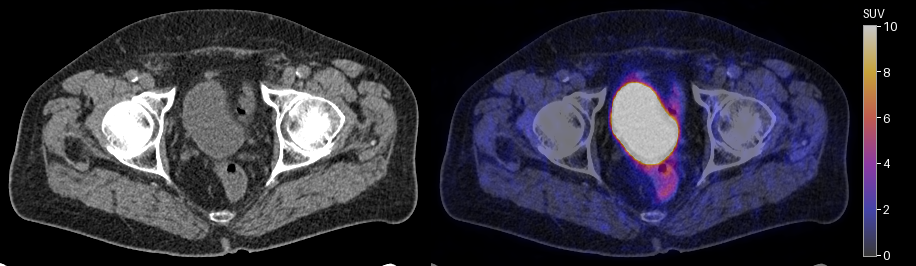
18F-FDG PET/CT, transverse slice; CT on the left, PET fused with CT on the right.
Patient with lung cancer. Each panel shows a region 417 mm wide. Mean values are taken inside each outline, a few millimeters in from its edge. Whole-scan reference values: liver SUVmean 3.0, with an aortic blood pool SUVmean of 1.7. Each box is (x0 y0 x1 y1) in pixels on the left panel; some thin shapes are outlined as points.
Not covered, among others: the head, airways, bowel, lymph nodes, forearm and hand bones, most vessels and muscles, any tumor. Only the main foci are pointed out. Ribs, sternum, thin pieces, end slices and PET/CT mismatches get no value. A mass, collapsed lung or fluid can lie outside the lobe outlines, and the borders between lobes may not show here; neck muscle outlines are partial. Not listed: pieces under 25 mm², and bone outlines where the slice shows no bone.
The slice passes through the pelvis.
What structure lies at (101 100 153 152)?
Right femur, SUVmean 0.4.
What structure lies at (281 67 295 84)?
Left femoral vein.
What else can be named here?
Right femoral vein: (139 73 154 87)
Coccyx or lowest sacrum: (210 212 232 221)
Right gluteus medius: (42 119 80 167); SUVmean 1.2
Urinary bladder: (182 79 244 155); peak above SUV 10, the top of the scale
Left gluteus maximus: (241 159 383 234); SUVmean 0.9
Right iliopsoas: (84 75 131 95); SUVmean 1.0
Left femoral artery: (296 65 309 78)
Right gluteus minimus: (72 116 97 152)
Left hip bone around the acetabulum: outline 261,84 272,90 295,90 308,95 285,121 301,144 310,147 326,145 328,154 311,163 278,172 270,180 279,158 279,138 276,113 262,97; SUVmean 0.8
Right femoral artery: (125 70 137 81)
Left iliopsoas: (307 68 345 94); SUVmean 1.1
Left gluteus minimus: (356 118 363 132)
Right gluteus maximus: (53 170 200 237); SUVmean 0.9
Right ilium, acetabulum and superior pubic ramus: (112 88 175 178); SUVmean 0.5
Left femur: (287 94 345 152); SUVmean 0.7
Increased uptake in or close to the urinary bladder lies at (178 79 248 177); peak above SUV 10, the top of the scale.
Further areas of uptake in the abdomen or pelvis: (230 184 240 195); peak SUV 5.0 in this picture.